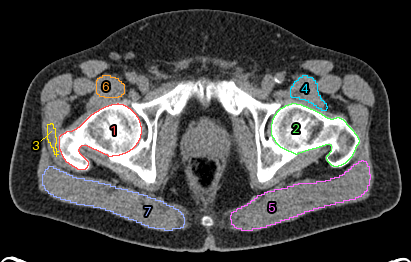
Axial CT, soft-tissue window.
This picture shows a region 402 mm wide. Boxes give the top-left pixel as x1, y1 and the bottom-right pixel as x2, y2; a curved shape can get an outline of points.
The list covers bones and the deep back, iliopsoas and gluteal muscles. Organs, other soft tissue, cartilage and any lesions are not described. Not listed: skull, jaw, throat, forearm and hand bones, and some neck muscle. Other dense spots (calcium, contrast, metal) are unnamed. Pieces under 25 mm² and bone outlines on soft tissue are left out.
Pelvis.
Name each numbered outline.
1: right femur
2: left femur
3: right gluteus medius
4: left iliopsoas
5: left gluteus maximus
6: right iliopsoas
7: right gluteus maximus
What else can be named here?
Left acetabulum, ischium and pubic bone: outline 219,81 232,81 242,92 261,103 278,104 264,123 264,137 270,137 297,153 264,182 257,179 253,114 247,108 233,114 225,110 216,97 208,99 208,84
Right acetabulum, ischium and pubic bone: outline 182,81 200,83 201,94 188,97 180,113 167,111 156,121 155,179 147,182 135,171 111,159 110,155 127,151 148,137 147,121 137,113 133,104 149,103 163,97
Coccyx or lowest sacrum: x1=202 y1=217 x2=212 y2=225